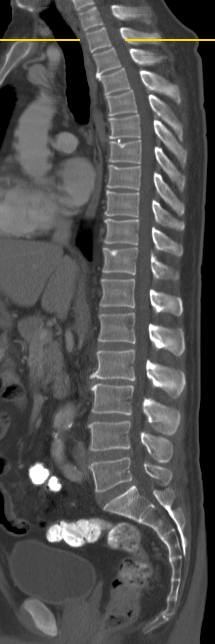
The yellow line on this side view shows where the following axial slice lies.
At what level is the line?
The slice is at T2.
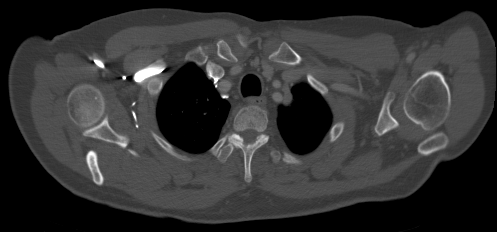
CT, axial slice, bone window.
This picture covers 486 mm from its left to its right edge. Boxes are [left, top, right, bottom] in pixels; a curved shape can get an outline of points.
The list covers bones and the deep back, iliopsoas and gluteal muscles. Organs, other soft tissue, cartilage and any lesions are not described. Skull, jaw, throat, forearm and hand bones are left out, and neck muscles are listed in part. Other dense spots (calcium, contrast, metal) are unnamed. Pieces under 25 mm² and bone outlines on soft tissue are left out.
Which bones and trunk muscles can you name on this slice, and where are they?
[{"structure": "T2", "location": "[234, 105, 267, 130] and outline 262,136 267,137 267,141 253,151 250,159 252,180 246,181 245,156 242,148 233,144 231,139 241,141 243,144 252,144 257,137"}, {"structure": "part of T3", "location": "[217, 144, 232, 160] and [271, 151, 279, 161] and [231, 133, 242, 140]"}, {"structure": "left rib 1", "location": "[308, 76, 327, 93]"}, {"structure": "left rib 2", "location": "[330, 124, 342, 141]"}, {"structure": "left rib 3", "location": "[282, 152, 301, 164]"}, {"structure": "right rib 1", "location": "[185, 48, 207, 64]"}, {"structure": "right rib 2", "location": "[148, 76, 161, 95]"}, {"structure": "right rib 3", "location": "[154, 134, 195, 161] and [209, 131, 230, 154]"}, {"structure": "sternum", "location": "[236, 34, 248, 48]"}, {"structure": "left clavicle", "location": "[270, 43, 302, 64]"}, {"structure": "right clavicle", "location": "[217, 40, 236, 61]"}, {"structure": "left humerus", "location": "[401, 70, 450, 126]"}, {"structure": "right humerus", "location": "[67, 84, 106, 129]"}, {"structure": "left scapula", "location": "[410, 118, 448, 156] and [374, 94, 402, 135]"}, {"structure": "right scapula", "location": "outline 105,114 111,128 128,138 126,147 136,155 112,143 99,143 82,133 81,130 94,125 and [85, 149, 104, 185]"}, {"structure": "left paraspinal muscles", "location": "[253, 150, 282, 180]"}, {"structure": "right paraspinal muscles", "location": "[211, 151, 242, 181]"}]